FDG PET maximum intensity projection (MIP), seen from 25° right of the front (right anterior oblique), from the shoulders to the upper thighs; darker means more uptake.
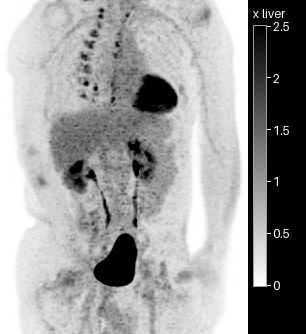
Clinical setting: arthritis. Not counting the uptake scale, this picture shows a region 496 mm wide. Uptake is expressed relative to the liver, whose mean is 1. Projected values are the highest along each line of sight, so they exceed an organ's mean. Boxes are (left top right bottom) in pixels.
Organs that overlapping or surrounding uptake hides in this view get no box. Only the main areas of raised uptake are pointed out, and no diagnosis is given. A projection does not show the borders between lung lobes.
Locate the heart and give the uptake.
At (105 65 179 118); peak over 2.5 x liver, where the scale ends.
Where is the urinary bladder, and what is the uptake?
At (92 232 139 287); peak over 2.5 x liver, where the scale ends.
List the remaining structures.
Right kidney: (60 158 95 198); peak over 2.5 x liver, where the scale ends
Left kidney: (120 134 162 187); peak over 2.5 x liver, where the scale ends
Liver: (49 105 165 177); projected value about 1.3 x the liver's mean
Focal uptake over a right rib, at (83 77 90 86): peak over 2.5 x liver, where the scale ends. Focal uptake over the spine, at (92 83 98 91): peak over 2.5 x liver, where the scale ends. There is a focus of increased uptake in the chest, left of the midline (peak over 2.5 x liver, where the scale ends), at (110 95 115 103). A focus of increased uptake lies in the lower neck or upper chest, right of the midline, at (97 13 103 19); peak over 2.5 x liver, where the scale ends. There is a focus of increased uptake in the chest, left of the midline (peak over 2.5 x liver, where the scale ends), at (114 41 119 47). Focal uptake in the chest, right of the midline, at (80 51 89 60): peak uptake 2.4 times the liver's mean. At the edge of a vertebra, degenerative change or muscle can take up FDG; infection, inflammation or a tumor can look the same.
Further increased uptake at (102 198 111 225) (peak over 2.5 x liver, where the scale ends) lies outside the named organs, though on this projection it may overlap them. There is also increased uptake at (131 216 137 227) on this projection (peak over 2.5 x liver, where the scale ends).